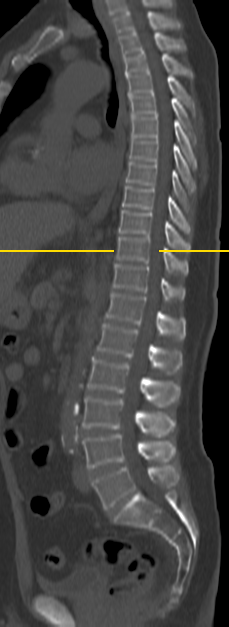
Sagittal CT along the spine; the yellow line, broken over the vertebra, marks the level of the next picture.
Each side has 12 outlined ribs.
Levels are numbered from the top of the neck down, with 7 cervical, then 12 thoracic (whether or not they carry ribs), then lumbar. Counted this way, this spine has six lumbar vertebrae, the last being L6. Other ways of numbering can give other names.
Level: T11.
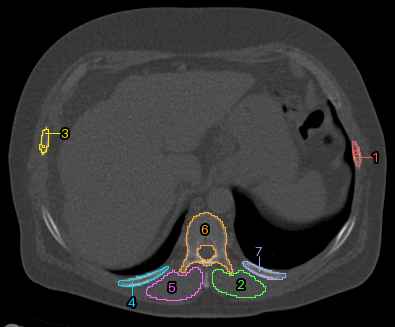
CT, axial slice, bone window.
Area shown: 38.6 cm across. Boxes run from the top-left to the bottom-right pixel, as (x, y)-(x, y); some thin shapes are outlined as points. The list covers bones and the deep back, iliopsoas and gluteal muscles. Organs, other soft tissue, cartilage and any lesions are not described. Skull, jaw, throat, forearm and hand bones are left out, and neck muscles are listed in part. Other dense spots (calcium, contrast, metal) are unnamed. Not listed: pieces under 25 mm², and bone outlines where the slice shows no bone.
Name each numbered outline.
1: left rib 9
2: left paraspinal muscles
3: right rib 9
4: right rib 11
5: right paraspinal muscles
6: T11
7: left rib 11
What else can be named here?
Part of T10: (204, 275)-(208, 286)
Left rib 8: (329, 93)-(337, 103)
Left rib 10: (329, 216)-(355, 254)
Right rib 10: (41, 206)-(65, 246)